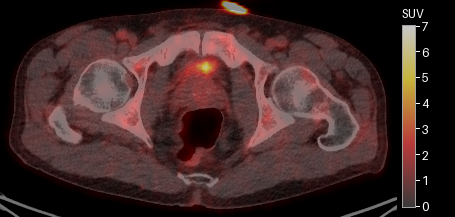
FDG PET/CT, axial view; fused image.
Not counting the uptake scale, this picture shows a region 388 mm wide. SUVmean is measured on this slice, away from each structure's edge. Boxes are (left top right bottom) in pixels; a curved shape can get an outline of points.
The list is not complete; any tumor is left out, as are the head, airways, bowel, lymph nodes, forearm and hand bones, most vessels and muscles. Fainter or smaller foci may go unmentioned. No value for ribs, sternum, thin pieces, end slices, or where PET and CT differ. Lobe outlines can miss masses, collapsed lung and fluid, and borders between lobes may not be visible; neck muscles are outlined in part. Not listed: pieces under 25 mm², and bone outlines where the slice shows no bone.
Pelvic level.
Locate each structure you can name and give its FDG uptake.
Outlined structures:
- Urinary bladder: (176 54 221 77); peak SUV 6.2 in this picture
- Left femoral artery: (276 35 286 46)
- Right femoral artery: (117 29 126 39)
- Left femoral vein: (265 38 275 48)
- Right femoral vein: (127 33 136 43)
- Left gluteus maximus: (218 145 370 195); SUVmean 0.5
- Right gluteus maximus: (30 135 176 191); SUVmean 0.5
- Right gluteus medius: (28 97 51 131); SUVmean 0.8
- Left iliopsoas: (288 41 329 82); SUVmean 0.7
- Right iliopsoas: (68 30 117 53); SUVmean 0.6
- Left hip bone: outline 208,32 230,34 246,50 276,67 266,76 263,93 291,114 292,123 248,147 259,119 254,69 247,61 232,67 220,57 204,53 203,38; SUVmean 1.4
- Right hip bone: outline 189,32 198,35 197,49 183,48 169,63 156,64 147,73 139,105 147,143 130,131 104,121 102,115 105,111 126,102 137,90 137,79 123,64 123,59 142,54 174,35; SUVmean 1.4
- Coccyx or lowest sacrum: (179 174 215 186)
- Left femur: (272 65 358 150); SUVmean 0.6
- Right femur: (71 59 130 113) and (49 106 79 142); SUVmean 0.4
On PET there is increased uptake at (201 62 210 72), in or next to the urinary bladder (peak SUV 6.2 in this picture).
There is increased uptake outside the named organs at (222 1 246 13) (peak above SUV 7, the top of the scale).